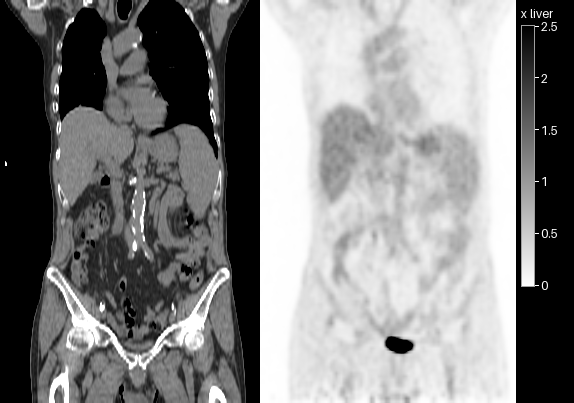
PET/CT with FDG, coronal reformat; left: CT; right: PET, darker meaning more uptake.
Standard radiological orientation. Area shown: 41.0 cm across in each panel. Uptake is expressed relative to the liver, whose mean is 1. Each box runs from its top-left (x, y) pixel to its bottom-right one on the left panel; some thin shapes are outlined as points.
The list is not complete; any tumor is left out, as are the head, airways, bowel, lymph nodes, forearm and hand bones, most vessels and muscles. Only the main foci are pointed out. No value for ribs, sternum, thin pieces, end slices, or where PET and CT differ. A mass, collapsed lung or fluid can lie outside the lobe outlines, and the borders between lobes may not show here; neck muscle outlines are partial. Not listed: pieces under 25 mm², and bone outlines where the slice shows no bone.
The plane lies in the middle of the trunk.
Anatomy and uptake:
Bladder: (125, 341) to (152, 352); peak above the display maximum of 2.5 x liver
Gallbladder: (90, 172) to (100, 183)
Liver: (59, 106) to (133, 205); mean uptake on this slice 1.0 times the whole liver's mean
Lower lobe of the left lung: (167, 97) to (216, 152) and (154, 128) to (163, 133); about 0.2 x liver
Lower lobe of the right lung: (60, 72) to (102, 118); about 0.2 x liver
Middle lobe of the right lung: (91, 72) to (106, 99)
Upper lobe of the left lung: (138, 0) to (207, 111); about 0.2 x liver
Upper lobe of the right lung: (60, 9) to (104, 86); about 0.2 x liver
Pancreas: (111, 175) to (122, 199) and outline (158, 162) (163, 162) (164, 168) (167, 169) (168, 172) (177, 172) (177, 174) (179, 175) (177, 180) (170, 180) (170, 178) (167, 177) (168, 172) (165, 171) (164, 168) (158, 168)
Spleen: (174, 125) to (216, 215); about 0.8 x liver
Stomach with its contents: (144, 134) to (177, 161); about 1.0 x liver
Heart muscle: outline (154, 97) (161, 97) (162, 100) (166, 100) (167, 115) (164, 124) (161, 124) (160, 127) (140, 127) (139, 124) (136, 124) (135, 116) (141, 119) (142, 122) (156, 122) (159, 118) (161, 106)
Left atrium: (121, 81) to (152, 115); about 0.7 x liver
Right atrium: (104, 94) to (128, 121); about 0.7 x liver
Left ventricle: (138, 100) to (160, 121); about 0.7 x liver
Aorta: (130, 166) to (144, 240) and (113, 28) to (141, 55); about 0.7 x liver
Left common iliac artery: (140, 237) to (153, 258)
Left external iliac artery: (172, 306) to (175, 315)
Right common iliac artery: (128, 241) to (138, 258)
Right iliac artery: (99, 303) to (104, 311)
Left external iliac or femoral vein: (169, 312) to (174, 324)
Right external iliac vein: (101, 309) to (106, 321)
IVC: (120, 125) to (131, 133) and (124, 225) to (131, 240)
Portal or splenic vein: outline (97, 153) (100, 153) (101, 156) (107, 156) (107, 158) (111, 159) (112, 162) (116, 162) (120, 174) (114, 174) (113, 171) (110, 171) (108, 166) (105, 165) (105, 162) (101, 161) (100, 158) (97, 158) and (157, 169) to (164, 174)
Pulmonary artery: (118, 50) to (145, 74); about 0.8 x liver
Left gluteus medius: (217, 291) to (230, 330); about 0.2 x liver
Right gluteus medius: (39, 297) to (53, 340); about 0.3 x liver
Left gluteus minimus: (210, 291) to (222, 336); about 0.2 x liver
Right gluteus minimus: (52, 284) to (65, 327) and (53, 331) to (56, 336); about 0.3 x liver
Left iliopsoas muscle: (177, 287) to (204, 318) and (195, 347) to (211, 371); about 0.3 x liver
Right iliopsoas muscle: (72, 287) to (97, 318) and (69, 356) to (81, 374); about 0.4 x liver
Left iliac bone, acetabulum and pubis: outline (219, 269) (226, 269) (229, 274) (225, 280) (218, 284) (212, 294) (203, 324) (200, 324) (199, 327) (189, 327) (185, 340) (183, 343) (179, 343) (178, 346) (166, 346) (164, 343) (158, 352) (146, 362) (145, 368) (140, 368) (138, 359) (141, 353) (147, 353) (148, 350) (151, 350) (157, 343) (158, 337) (167, 328) (177, 325) (178, 322) (185, 322) (192, 315) (195, 306) (208, 290) (209, 284); about 0.4 x liver
Right iliac bone, acetabulum and pubis: outline (52, 266) (53, 269) (57, 269) (63, 280) (66, 281) (82, 308) (87, 312) (87, 315) (91, 319) (95, 319) (99, 325) (109, 328) (116, 337) (117, 343) (126, 353) (134, 353) (137, 361) (133, 368) (129, 368) (129, 362) (120, 355) (113, 343) (107, 343) (106, 346) (97, 346) (88, 330) (80, 330) (79, 327) (75, 327) (64, 294) (58, 284) (48, 277) (48, 269) (51, 269); about 0.5 x liver
Left femur: (184, 331) to (203, 349) and (208, 387) to (225, 402); about 0.1 x liver
Right femur: (67, 328) to (93, 352) and (50, 369) to (68, 402); about 0.3 x liver
Left humerus: (217, 0) to (227, 5)
Right humerus: (27, 0) to (45, 8)
Right ribs: (83, 0) to (91, 5) and (66, 19) to (73, 27) and (57, 44) to (61, 49) and (58, 66) to (60, 74) and (54, 84) to (58, 93) and (53, 103) to (57, 111) and (57, 122) to (60, 133) and (56, 150) to (59, 158) and (58, 187) to (66, 202)
Left ribs: (186, 9) to (193, 21) and (200, 31) to (203, 40) and (206, 50) to (209, 58) and (208, 69) to (212, 77) and (208, 91) to (212, 102) and (211, 109) to (215, 124) and (214, 134) to (219, 146) and (214, 172) to (220, 193)